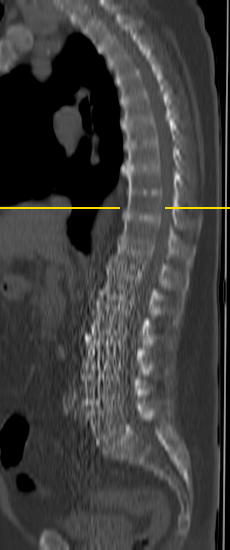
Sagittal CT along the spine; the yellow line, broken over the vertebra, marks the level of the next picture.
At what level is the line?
The line runs through the body of T10.
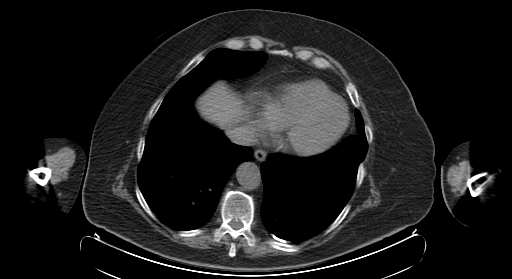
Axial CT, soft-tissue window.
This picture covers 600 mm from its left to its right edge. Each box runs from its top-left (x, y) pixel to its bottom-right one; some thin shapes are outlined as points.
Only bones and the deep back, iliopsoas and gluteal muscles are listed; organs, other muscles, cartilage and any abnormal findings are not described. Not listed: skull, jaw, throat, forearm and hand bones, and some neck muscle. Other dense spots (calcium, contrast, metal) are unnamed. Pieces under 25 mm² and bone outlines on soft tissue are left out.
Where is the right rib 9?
At (136, 190) to (153, 217).
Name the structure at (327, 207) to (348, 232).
Left rib 9.
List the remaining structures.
Part of T9: (229, 244) to (234, 256)
Left rib 6: (348, 91) to (358, 106)
Left rib 10: (269, 237) to (296, 251)
T10: (214, 192) to (255, 245)
Left rib 7: (365, 126) to (371, 143)
Right rib 7: (149, 100) to (161, 117)
Left rib 8: (356, 165) to (362, 185)
Right rib 10: (181, 230) to (201, 235)
Right rib 6: (182, 62) to (194, 75)
Right humerus: (30, 167) to (50, 184)
Left paraspinal muscles: (237, 240) to (270, 256)
Left humerus: (467, 176) to (481, 195)
Right rib 8: (138, 140) to (143, 159)
Right paraspinal muscles: (193, 236) to (228, 249)